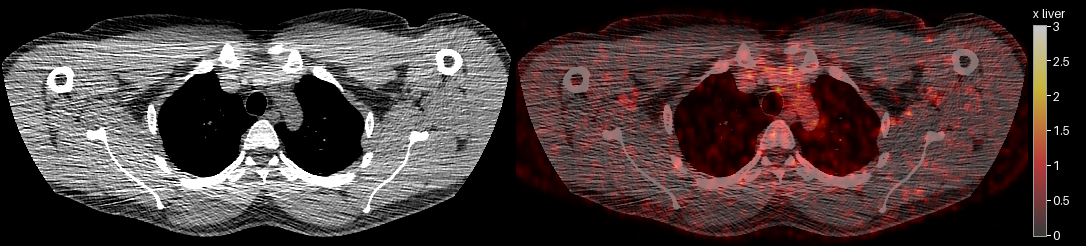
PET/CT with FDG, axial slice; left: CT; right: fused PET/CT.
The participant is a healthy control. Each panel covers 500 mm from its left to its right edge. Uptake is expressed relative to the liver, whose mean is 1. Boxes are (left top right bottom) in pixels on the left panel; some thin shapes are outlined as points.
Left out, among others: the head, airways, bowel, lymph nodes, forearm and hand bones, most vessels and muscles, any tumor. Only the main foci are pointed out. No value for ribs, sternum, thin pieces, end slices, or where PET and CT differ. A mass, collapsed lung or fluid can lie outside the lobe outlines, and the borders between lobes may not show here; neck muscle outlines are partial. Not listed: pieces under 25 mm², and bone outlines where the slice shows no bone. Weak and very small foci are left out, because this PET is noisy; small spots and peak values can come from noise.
Thoracic level.
[{"structure": "left upper lobe", "location": "(276 77 363 174)", "uptake": "mean uptake 0.4 times the liver's"}, {"structure": "right upper lobe", "location": "(158 74 255 176)", "uptake": "mean uptake 0.3 times the liver's"}, {"structure": "aorta", "location": "(288 106 297 117)"}, {"structure": "left deep back muscles", "location": "(269 172 296 197)", "uptake": "mean uptake 0.4 times the liver's"}, {"structure": "right deep back muscles", "location": "(229 170 259 197)", "uptake": "mean uptake 0.4 times the liver's"}, {"structure": "left clavicle", "location": "(282 49 303 73)", "uptake": "mean uptake 0.4 times the liver's"}, {"structure": "right clavicle", "location": "(217 44 239 67)", "uptake": "mean uptake 0.6 times the liver's"}, {"structure": "left humerus", "location": "(435 48 462 74)", "uptake": "mean uptake 0.2 times the liver's"}, {"structure": "right humerus", "location": "(47 66 73 92)", "uptake": "mean uptake 0.3 times the liver's"}, {"structure": "left scapula", "location": "outline 414,131 425,131 427,137 412,144 403,166 374,193 369,209 365,211 372,192 389,178 404,160 410,136"}, {"structure": "right scapula", "location": "outline 100,128 104,130 109,149 118,163 153,190 159,197 162,207 158,206 149,191 119,168 101,140 88,137 88,130"}, {"structure": "sternum", "location": "(267 44 287 57) and (242 44 256 50)"}, {"structure": "vertebrae (parts of two levels)", "location": "(244 121 277 148) and (246 156 254 165) and (269 156 277 163) and (278 167 294 180) and (229 169 243 180) and (257 170 268 180)", "uptake": "mean uptake 0.8 times the liver's"}, {"structure": "right ribs", "location": "(183 62 213 78) and (147 106 154 132) and outline 244,147 242,161 224,180 199,188 181,183 181,179 217,175 238,158 and (155 156 170 172)"}, {"structure": "left ribs", "location": "(314 67 343 89) and (366 113 373 135) and (361 153 371 166) and outline 280,153 315,176 327,178 353,173 353,177 339,185 323,186 297,177 279,157"}]